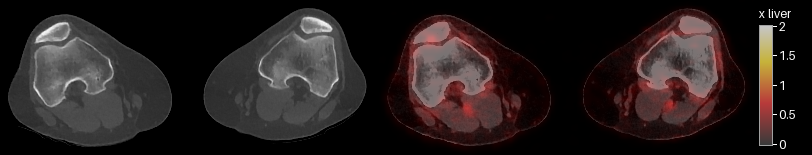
[18F]FDG PET/CT, axial view (bone window); left: CT; right: fused PET/CT.
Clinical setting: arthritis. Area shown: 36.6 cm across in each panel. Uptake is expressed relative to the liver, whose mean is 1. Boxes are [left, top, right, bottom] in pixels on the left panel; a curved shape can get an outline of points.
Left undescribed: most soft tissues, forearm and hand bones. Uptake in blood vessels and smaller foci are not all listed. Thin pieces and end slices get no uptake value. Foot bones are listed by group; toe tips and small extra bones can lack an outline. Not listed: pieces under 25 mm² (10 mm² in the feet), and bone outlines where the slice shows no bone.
Level of the knees.
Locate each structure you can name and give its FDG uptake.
[{"structure": "left femur", "location": "[260, 32, 338, 97]", "uptake": "mean uptake 0.1 times the liver's"}, {"structure": "right femur", "location": "[34, 37, 113, 106]", "uptake": "mean uptake 0.1 times the liver's"}, {"structure": "left patella", "location": "[301, 15, 332, 34]", "uptake": "mean uptake 0.1 times the liver's"}, {"structure": "right patella", "location": "[35, 21, 71, 43]", "uptake": "mean uptake 0.2 times the liver's"}]